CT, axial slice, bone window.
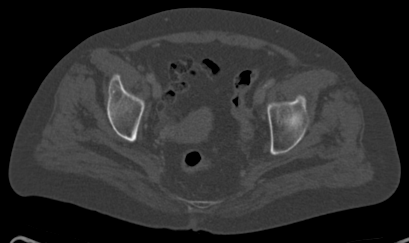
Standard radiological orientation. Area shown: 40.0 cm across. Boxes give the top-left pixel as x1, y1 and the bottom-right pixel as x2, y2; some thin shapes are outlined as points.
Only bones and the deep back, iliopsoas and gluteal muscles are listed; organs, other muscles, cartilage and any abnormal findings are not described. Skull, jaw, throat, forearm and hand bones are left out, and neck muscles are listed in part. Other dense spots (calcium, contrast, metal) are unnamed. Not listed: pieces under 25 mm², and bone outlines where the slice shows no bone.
Pelvic level.
[{"structure": "left iliac bone and acetabulum", "location": "x1=266 y1=95 x2=309 y2=154"}, {"structure": "right iliac bone and acetabulum", "location": "x1=106 y1=75 x2=144 y2=142"}, {"structure": "sacrum", "location": "x1=183 y1=200 x2=219 y2=209"}, {"structure": "left gluteus maximus", "location": "outline 356,156 361,156 369,169 367,179 362,182 299,189 252,211 233,208 248,193 277,176"}, {"structure": "right gluteus maximus", "location": "outline 53,129 71,143 138,173 169,198 172,206 154,208 90,175 46,165 40,160 39,147"}, {"structure": "left gluteus medius", "location": "x1=314 y1=109 x2=358 y2=162"}, {"structure": "right gluteus medius", "location": "x1=53 y1=80 x2=88 y2=139"}, {"structure": "left gluteus minimus", "location": "outline 328,103 338,106 332,126 315,145 296,154 294,150"}, {"structure": "right gluteus minimus", "location": "outline 86,80 92,81 96,100 110,124 112,134 99,128 83,106 80,95 83,81"}, {"structure": "left iliopsoas muscle", "location": "x1=270 y1=72 x2=330 y2=99"}, {"structure": "right iliopsoas muscle", "location": "x1=97 y1=55 x2=147 y2=97"}]